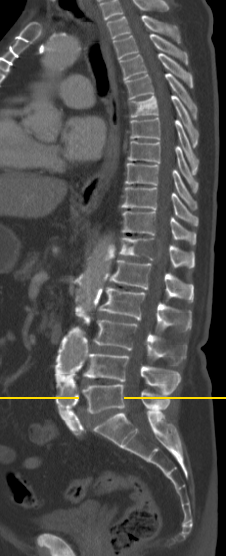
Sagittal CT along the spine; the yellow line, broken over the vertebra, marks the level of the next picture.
The slice is at L5.
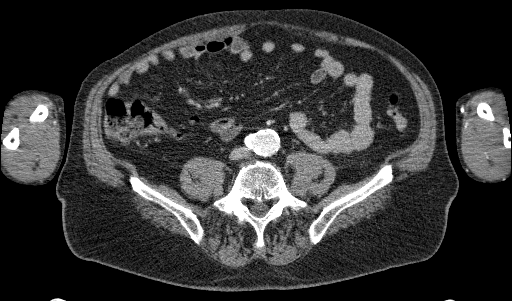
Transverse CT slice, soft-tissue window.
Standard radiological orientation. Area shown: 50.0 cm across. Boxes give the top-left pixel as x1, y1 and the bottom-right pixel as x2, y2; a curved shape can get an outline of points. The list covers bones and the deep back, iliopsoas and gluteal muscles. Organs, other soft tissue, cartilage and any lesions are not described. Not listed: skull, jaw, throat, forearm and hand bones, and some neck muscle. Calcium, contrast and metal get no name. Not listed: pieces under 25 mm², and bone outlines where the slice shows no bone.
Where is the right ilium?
Outline 131,175 139,178 147,188 196,215 203,231 199,244 171,211 132,188.
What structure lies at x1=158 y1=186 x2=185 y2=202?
Right iliacus.
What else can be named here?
Right deep back muscles: x1=208 y1=220 x2=253 y2=264
Right gluteus medius: x1=131 y1=195 x2=183 y2=236
L5 vertebra: outline 257,161 273,166 288,193 305,204 297,208 284,205 279,216 265,224 262,245 257,245 254,226 245,217 237,216 233,205 227,210 215,205 215,201 232,190 241,169
Left ilium: outline 386,164 391,166 391,180 341,210 316,244 311,242 308,229 321,211 365,186
Left gluteus medius: x1=329 y1=189 x2=391 y2=234
Left deep back muscles: x1=268 y1=226 x2=305 y2=264
Left iliacus: x1=324 y1=191 x2=339 y2=202
Right psoas: x1=181 y1=158 x2=225 y2=196
Left psoas: x1=288 y1=154 x2=331 y2=193